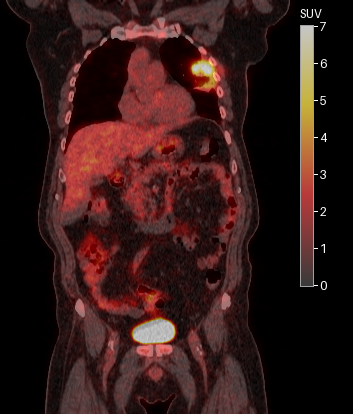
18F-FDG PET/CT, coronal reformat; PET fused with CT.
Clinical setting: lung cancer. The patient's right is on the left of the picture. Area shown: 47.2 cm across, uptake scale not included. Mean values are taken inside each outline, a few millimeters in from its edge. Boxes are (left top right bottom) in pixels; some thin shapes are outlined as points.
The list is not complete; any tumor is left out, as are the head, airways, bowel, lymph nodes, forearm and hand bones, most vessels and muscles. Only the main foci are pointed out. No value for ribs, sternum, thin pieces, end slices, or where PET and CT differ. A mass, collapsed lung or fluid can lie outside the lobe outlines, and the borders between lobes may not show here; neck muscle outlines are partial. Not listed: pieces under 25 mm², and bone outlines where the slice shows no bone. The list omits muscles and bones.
The plane lies in the middle of the trunk.
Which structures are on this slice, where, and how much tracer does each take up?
The bladder is at (133 320 174 342), peak above the display maximum of SUV 7. Gallbladder: (89 178 102 186). Liver, (60 122 169 224) and (132 163 139 166), mean SUV 2.3. The lower lobe of the left lung is at (215 120 218 123). Lower lobe of the right lung at (66 127 79 145) and (90 118 114 123) and (82 124 88 126). The middle lobe of the right lung is at (68 88 121 130), mean SUV 0.3, well below the liver. Upper lobe of the left lung outline 172,37 183,37 198,52 199,59 191,62 189,70 194,77 199,79 203,77 204,80 199,81 193,89 209,92 212,88 216,96 220,119 211,119 200,115 197,111 197,103 191,92 184,85 181,85 163,65 160,47: mean SUV 0.5, well below the liver. Upper lobe of the right lung (75 39 134 91): mean SUV 0.4, well below the liver. Pancreas (124 178 152 216) and (140 161 178 175): mean SUV 1.8, below the liver. Stomach with its contents (151 135 183 160): mean SUV 1.9, below the liver. The heart muscle is at outline 165,84 182,86 189,92 194,101 192,113 179,123 158,123 153,119 148,108 148,103 155,105 157,111 164,118 170,118 171,120 179,118 190,108 187,97 178,89 172,89 162,96 157,96 158,88, mean SUV 1.4, below the liver. Right atrium, (116 82 142 125), mean SUV 1.5, below the liver. Left ventricle, (149 90 189 119), mean SUV 1.6, below the liver. The right ventricle is at (140 103 154 125). Aorta, (127 49 151 100), mean SUV 1.6, below the liver. The left external iliac or femoral artery is at (191 332 202 353). The right external iliac or femoral artery is at (105 332 115 359). Left external iliac or femoral vein at (188 335 197 355). The right external iliac or femoral vein is at (111 337 118 359). Portal or splenic vein: (134 174 150 183) and (120 161 123 164). Pulmonary trunk, (148 62 163 87), mean SUV 1.6, below the liver.
There is a focus of increased uptake in the chest, left of the midline, next to the upper lobe of the left lung (peak above the display maximum of SUV 7), at (190 58 215 87).